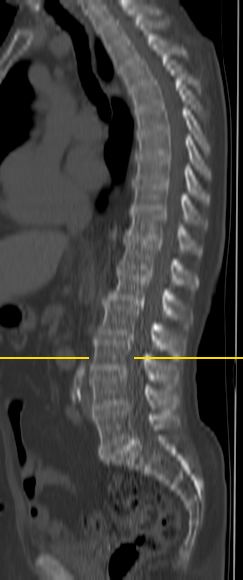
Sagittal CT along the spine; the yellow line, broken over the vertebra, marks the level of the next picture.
The line crosses the L3 vertebral body.
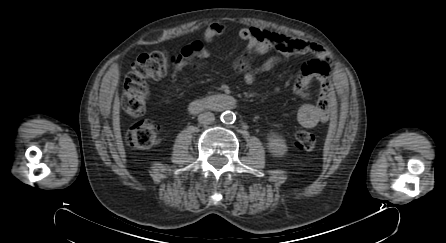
Axial CT, soft-tissue window.
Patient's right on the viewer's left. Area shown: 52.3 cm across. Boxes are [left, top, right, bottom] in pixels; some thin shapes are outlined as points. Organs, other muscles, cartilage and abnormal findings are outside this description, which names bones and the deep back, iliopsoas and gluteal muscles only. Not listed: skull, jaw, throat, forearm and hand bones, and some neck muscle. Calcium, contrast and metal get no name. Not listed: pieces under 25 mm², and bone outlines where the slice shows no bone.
| Structure | Location |
|---|---|
| part of L2 | [212, 194, 221, 200] |
| L3 vertebra | outline 215,127 233,133 238,143 237,159 243,165 262,173 261,176 248,171 225,170 217,179 210,169 202,168 175,172 197,160 200,155 200,137 206,130 |
| left deep back muscles | [223, 177, 274, 213] |
| right deep back muscles | [161, 176, 210, 210] |
| left psoas | [243, 135, 264, 167] |
| right psoas | [173, 128, 193, 163] |